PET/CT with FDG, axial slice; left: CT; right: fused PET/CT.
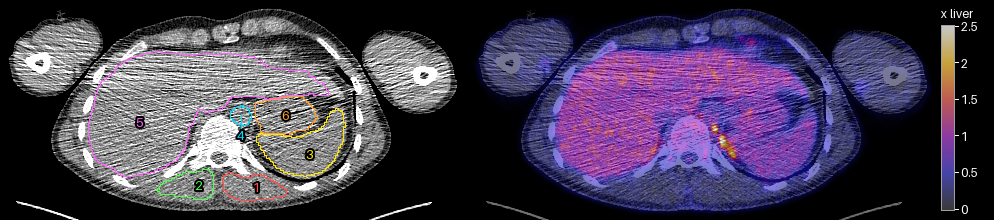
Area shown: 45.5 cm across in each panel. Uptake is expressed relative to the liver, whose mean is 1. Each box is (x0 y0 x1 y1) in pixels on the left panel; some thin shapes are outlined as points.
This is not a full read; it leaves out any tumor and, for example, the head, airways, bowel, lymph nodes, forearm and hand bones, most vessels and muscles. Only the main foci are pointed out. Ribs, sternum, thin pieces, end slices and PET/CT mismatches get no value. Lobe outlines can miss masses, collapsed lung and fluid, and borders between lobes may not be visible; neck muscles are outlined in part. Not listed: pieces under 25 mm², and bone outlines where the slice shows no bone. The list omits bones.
The slice passes through the abdomen.
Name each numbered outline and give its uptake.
1: left deep back muscles, mean uptake 0.2 times the liver's
2: right deep back muscles, mean uptake 0.2 times the liver's
3: spleen, mean uptake 0.8 times the liver's
4: aorta, mean uptake 0.8 times the liver's
5: liver, mean uptake on this slice 1.0 times the whole liver's mean
6: stomach, mean uptake 0.9 times the liver's; in or next to it: peak over 2.5 x liver, where the scale ends
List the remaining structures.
Left lower lobe: (310 160 342 179) and (341 76 349 86) and (276 174 299 181)
Left upper lobe: (332 68 342 76)
Inferior vena cava: (197 110 203 115)
Further areas of uptake in the abdomen or pelvis: (250 136 255 145); peak over 2.5 x liver, where the scale ends.